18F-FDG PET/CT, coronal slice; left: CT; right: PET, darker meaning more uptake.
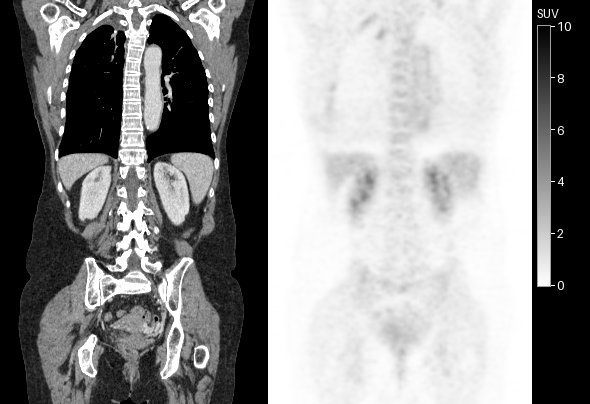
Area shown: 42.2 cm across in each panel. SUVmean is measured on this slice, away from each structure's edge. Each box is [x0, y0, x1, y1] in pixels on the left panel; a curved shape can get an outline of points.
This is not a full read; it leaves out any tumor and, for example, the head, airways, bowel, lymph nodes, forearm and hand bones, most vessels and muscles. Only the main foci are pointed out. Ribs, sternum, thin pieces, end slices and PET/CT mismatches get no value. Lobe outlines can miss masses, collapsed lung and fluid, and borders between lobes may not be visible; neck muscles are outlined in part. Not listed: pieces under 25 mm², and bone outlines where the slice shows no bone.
The plane lies in the back part of the trunk.
Structures:
- Left kidney: [153, 162, 188, 224]; mean SUV 2.8, above the liver
- Right kidney: [78, 165, 111, 221]; mean SUV 3.1, above the liver
- Liver: [57, 153, 107, 189]; mean SUV 2.0
- Lower lobe of the left lung: [146, 80, 213, 159]; mean SUV 0.6, well below the liver
- Lower lobe of the right lung: [58, 72, 121, 157]; mean SUV 0.6, well below the liver
- Upper lobe of the left lung: [148, 14, 207, 94]; mean SUV 0.5, well below the liver
- Upper lobe of the right lung: [68, 25, 124, 79]; mean SUV 0.6, well below the liver
- Spleen: [170, 152, 212, 203]; mean SUV 2.0, similar to the liver
- Aorta: [144, 46, 161, 131]; mean SUV 1.7, similar to the liver
- Left paraspinal muscles: [140, 0, 151, 2]
- Right paraspinal muscles: [112, 0, 127, 6] and [103, 249, 110, 255] and [109, 232, 114, 239]
- Left gluteus maximus: [194, 378, 208, 403] and [211, 313, 217, 344]; mean SUV 0.5
- Right gluteus maximus: [40, 286, 70, 403]; mean SUV 0.5
- Left gluteus medius: [183, 265, 213, 342]; mean SUV 0.8
- Right gluteus medius: [70, 264, 86, 317]; mean SUV 0.8
- Left gluteus minimus: [185, 323, 187, 327]
- Left psoas muscle: [152, 197, 156, 209]
- Left pelvic bone: outline 183,257 189,257 193,260 180,280 179,321 184,337 177,355 176,369 165,378 162,378 160,372 166,364 166,340 174,320 164,301 164,291 169,282 166,279 166,275 180,263; mean SUV 1.2
- Right iliac bone: [85, 257, 102, 309]; mean SUV 1.4
- Right pelvic bone: [78, 334, 96, 376]; mean SUV 1.0
- Sacrum: [99, 275, 149, 303] and [159, 278, 165, 298]; mean SUV 1.4
- Left clavicle: [182, 0, 199, 8]
- Right clavicle: [65, 1, 85, 16]; mean SUV 0.5
- Left femur: [194, 345, 208, 367]; mean SUV 0.4
- Left humerus: [208, 0, 224, 14]; mean SUV 0.4
- Right humerus: [40, 2, 58, 23]; mean SUV 0.3
- Left scapula: [189, 7, 218, 40]; mean SUV 0.9
- Right scapula: [48, 15, 78, 52] and [47, 87, 50, 101] and [51, 0, 63, 3]; mean SUV 0.8
- Vertebrae (parts of 18 levels): [128, 0, 141, 6] and [138, 4, 157, 13] and [114, 6, 132, 15] and [126, 16, 147, 33] and [128, 35, 145, 47] and [126, 47, 142, 60] and [124, 59, 139, 73] and [123, 74, 138, 86] and [123, 87, 139, 100] and [122, 102, 140, 115] and [122, 117, 142, 130] and [120, 132, 143, 146] and [119, 149, 145, 163] and [120, 166, 129, 178] and [136, 166, 144, 176] and [117, 187, 125, 196] and [138, 187, 144, 195] and [117, 201, 151, 229] and [109, 210, 111, 214] and outline 142,221 144,221 149,231 147,234 145,230 142,234 143,246 141,247 140,244 137,244 133,237 129,240 126,248 120,246 119,243 123,236 127,235 131,230 135,229 138,234 141,232 and [117, 222, 121, 229] and outline 145,239 147,241 147,246 150,248 155,247 155,249 153,249 151,253 149,251 145,251 143,255 140,255 137,253 136,248 142,250 and [115, 242, 119, 249] and [120, 250, 130, 260] and [105, 257, 126, 270] and [141, 257, 160, 273] and [126, 270, 146, 279]; mean SUV 1.7
- Right ribs: [92, 10, 112, 24] and [120, 19, 125, 25] and [125, 31, 127, 36] and [79, 33, 85, 40] and [70, 50, 74, 58] and [66, 65, 69, 73] and [63, 78, 67, 86] and [60, 92, 64, 100] and [61, 108, 64, 118] and [59, 126, 62, 135] and [54, 149, 57, 159] and [57, 183, 60, 191] and [66, 201, 69, 206]
- Left ribs: [157, 6, 177, 19] and [147, 19, 150, 25] and [186, 31, 191, 37] and [199, 51, 202, 58] and [205, 69, 209, 76] and [208, 84, 212, 91] and [208, 98, 212, 105] and [209, 113, 212, 121] and [211, 132, 215, 141] and [214, 159, 217, 168] and [210, 189, 212, 195]
On PET there is increased uptake at [161, 172, 168, 184], in or next to the left kidney (SUV up to 5.1 here). Increased uptake in or close to the right kidney lies at [86, 202, 88, 205], [93, 191, 98, 199] and [97, 174, 104, 184]; brightest of these: SUV up to 5.1 here.
Focal uptake in the chest, right of the midline, next to the upper lobe of the right lung, at [111, 32, 113, 36]: SUV up to 2.8 here.